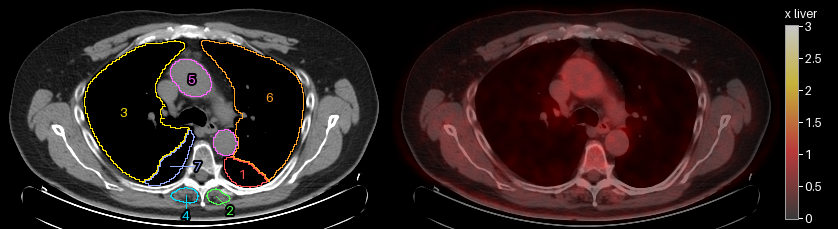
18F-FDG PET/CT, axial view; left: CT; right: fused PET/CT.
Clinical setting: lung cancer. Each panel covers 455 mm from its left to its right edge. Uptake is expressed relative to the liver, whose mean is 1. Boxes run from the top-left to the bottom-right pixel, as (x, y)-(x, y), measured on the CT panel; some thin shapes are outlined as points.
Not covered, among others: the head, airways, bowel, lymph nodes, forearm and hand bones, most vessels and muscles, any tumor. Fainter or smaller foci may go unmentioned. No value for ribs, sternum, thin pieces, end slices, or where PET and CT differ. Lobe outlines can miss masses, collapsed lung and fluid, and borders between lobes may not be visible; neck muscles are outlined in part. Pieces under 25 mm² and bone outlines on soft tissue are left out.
Thoracic level.
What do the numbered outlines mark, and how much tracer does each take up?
1: lower lobe of the left lung, about 0.3 x liver
2: left paraspinal muscles, about 0.5 x liver
3: upper lobe of the right lung, about 0.3 x liver
4: right paraspinal muscles, about 0.4 x liver
5: aorta, about 0.7 x liver
6: upper lobe of the left lung, about 0.2 x liver
7: lower lobe of the right lung
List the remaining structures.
Pulmonary artery: (222, 112)-(228, 117)
Left scapula: outline (331, 115) (336, 115) (337, 119) (329, 129) (320, 150) (299, 171) (294, 179) (288, 182) (294, 173) (319, 149) (325, 138) (328, 119)
Right scapula: outline (53, 125) (62, 127) (66, 142) (81, 163) (97, 171) (108, 183) (117, 185) (122, 189) (107, 187) (93, 170) (83, 166) (72, 154) (64, 139) (54, 131)
Sternum: (170, 25)-(207, 38)
Vertebrae (parts of two levels): (190, 143)-(216, 173) and (188, 179)-(195, 183) and (206, 179)-(215, 184) and (185, 181)-(216, 205) and (222, 190)-(230, 193); about 0.9 x liver
Right ribs: (75, 84)-(84, 98) and (75, 109)-(83, 124) and (84, 132)-(98, 157) and outline (187, 173) (183, 182) (166, 192) (142, 191) (133, 188) (125, 182) (147, 187) (163, 187) (179, 182)
Left ribs: (296, 71)-(308, 84) and (307, 94)-(313, 109) and (301, 118)-(309, 140) and outline (293, 159) (295, 162) (282, 181) (275, 187) (262, 191) (238, 194) (220, 184) (215, 176) (218, 171) (222, 179) (238, 187) (259, 187) (277, 177)